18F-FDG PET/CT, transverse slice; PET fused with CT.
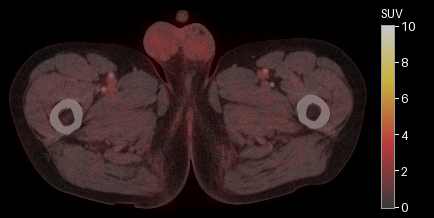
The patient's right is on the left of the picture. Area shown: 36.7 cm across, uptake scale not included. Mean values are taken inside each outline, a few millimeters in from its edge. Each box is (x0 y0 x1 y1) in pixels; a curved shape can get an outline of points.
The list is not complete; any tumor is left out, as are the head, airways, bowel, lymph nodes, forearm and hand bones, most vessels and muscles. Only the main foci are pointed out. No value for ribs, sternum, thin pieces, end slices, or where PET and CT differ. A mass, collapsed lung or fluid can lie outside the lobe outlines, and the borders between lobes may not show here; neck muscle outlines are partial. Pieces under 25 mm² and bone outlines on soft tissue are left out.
Level of the upper thighs, below the pelvic bones.
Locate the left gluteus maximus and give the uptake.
At (235 137 325 188); mean SUV 0.7.
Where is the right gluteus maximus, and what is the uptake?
At (55 148 149 191); mean SUV 0.6.
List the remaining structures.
Right femur: (50 99 82 134); mean SUV 0.6
Left femur: (297 94 329 128); mean SUV 0.5